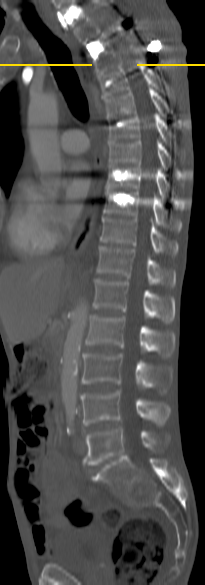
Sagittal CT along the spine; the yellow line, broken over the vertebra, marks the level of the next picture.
The line crosses the T4 vertebral body.
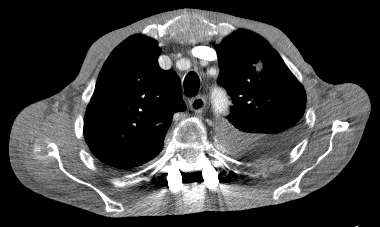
Transverse CT slice, soft-tissue window.
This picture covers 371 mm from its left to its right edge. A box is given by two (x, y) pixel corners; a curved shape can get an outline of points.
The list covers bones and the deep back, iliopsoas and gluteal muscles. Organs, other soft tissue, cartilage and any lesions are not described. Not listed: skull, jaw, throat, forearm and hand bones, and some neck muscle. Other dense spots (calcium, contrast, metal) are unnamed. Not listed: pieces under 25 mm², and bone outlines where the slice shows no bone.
[{"structure": "T4 vertebra", "location": "(171, 117)-(207, 150)"}, {"structure": "part of T5", "location": "(173, 151)-(204, 170)"}, {"structure": "sternum", "location": "(158, 12)-(216, 42)"}, {"structure": "left scapula", "location": "outline (337, 120) (346, 122) (348, 126) (334, 134) (330, 150) (302, 175) (298, 184) (299, 191) (285, 191) (275, 198) (274, 191) (277, 188) (295, 179) (329, 148) (332, 125)"}, {"structure": "right scapula", "location": "outline (51, 143) (55, 144) (62, 167) (69, 174) (92, 184) (109, 199) (119, 203) (122, 209) (107, 210) (94, 188) (71, 179) (60, 168) (58, 161) (47, 155) (47, 146)"}, {"structure": "left deep back muscles", "location": "(198, 187)-(226, 197)"}, {"structure": "right deep back muscles", "location": "(164, 195)-(181, 203)"}, {"structure": "right ribs", "location": "(82, 80)-(93, 102) and (76, 116)-(83, 136) and outline (167, 150) (169, 154) (167, 160) (156, 171) (147, 170) (143, 173) (143, 178) (130, 184) (123, 186) (114, 184) (114, 180) (123, 179) (125, 176) (146, 169) (159, 160) and (80, 151)-(95, 169)"}, {"structure": "left ribs", "location": "(284, 57)-(301, 81) and (307, 111)-(313, 126) and (291, 140)-(306, 161) and (207, 141)-(242, 168)"}]